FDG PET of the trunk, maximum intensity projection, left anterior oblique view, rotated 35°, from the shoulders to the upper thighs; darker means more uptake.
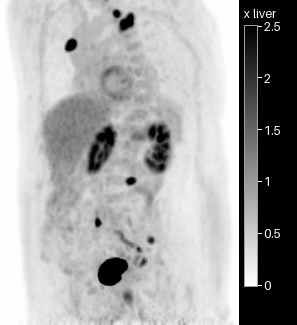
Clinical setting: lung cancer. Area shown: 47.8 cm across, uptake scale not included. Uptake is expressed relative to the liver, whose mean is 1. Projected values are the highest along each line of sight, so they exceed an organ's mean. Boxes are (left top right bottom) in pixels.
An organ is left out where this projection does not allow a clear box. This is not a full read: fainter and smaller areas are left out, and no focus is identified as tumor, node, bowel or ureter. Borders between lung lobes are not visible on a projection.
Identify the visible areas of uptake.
[{"structure": "heart", "location": "(69 54 138 108)", "uptake": "peak uptake 1.7 times the liver's mean"}, {"structure": "liver", "location": "(40 89 132 183)", "uptake": "projected value about 1.1 x the liver's mean"}, {"structure": "spleen", "location": "(149 90 182 148)", "uptake": "projected value about 0.7 x the liver's mean"}, {"structure": "left kidney", "location": "(138 117 176 175)", "uptake": "peak above 2.5 times the liver's mean, the top of the scale"}, {"structure": "right kidney", "location": "(83 122 119 175)", "uptake": "peak above 2.5 times the liver's mean, the top of the scale"}, {"structure": "urinary bladder", "location": "(95 257 134 295)", "uptake": "peak above 2.5 times the liver's mean, the top of the scale"}]
A focus of increased uptake lies over the spine, at (118 12 135 30); peak above 2.5 times the liver's mean, the top of the scale. A focus of increased uptake lies in the right lung field, in or next to the right upper lobe, at (64 38 77 52); peak above 2.5 times the liver's mean, the top of the scale. Focal uptake over the spine, at (112 9 121 18): peak above 2.5 times the liver's mean, the top of the scale. There is a focus of increased uptake over the spine (peak above 2.5 times the liver's mean, the top of the scale), at (125 177 136 185). At the edge of a vertebra, degenerative change or muscle can take up FDG; infection, inflammation or a tumor can look the same.
Further areas of uptake project over the abdomen or pelvis at (94 217 102 228); peak above 2.5 times the liver's mean, the top of the scale.